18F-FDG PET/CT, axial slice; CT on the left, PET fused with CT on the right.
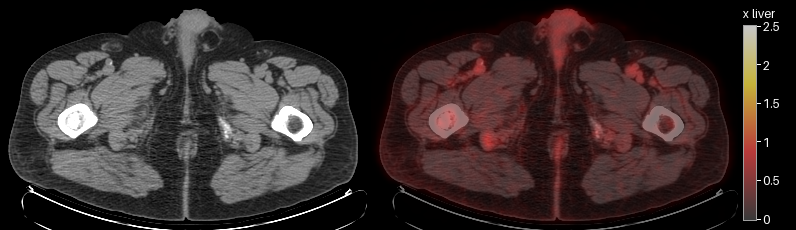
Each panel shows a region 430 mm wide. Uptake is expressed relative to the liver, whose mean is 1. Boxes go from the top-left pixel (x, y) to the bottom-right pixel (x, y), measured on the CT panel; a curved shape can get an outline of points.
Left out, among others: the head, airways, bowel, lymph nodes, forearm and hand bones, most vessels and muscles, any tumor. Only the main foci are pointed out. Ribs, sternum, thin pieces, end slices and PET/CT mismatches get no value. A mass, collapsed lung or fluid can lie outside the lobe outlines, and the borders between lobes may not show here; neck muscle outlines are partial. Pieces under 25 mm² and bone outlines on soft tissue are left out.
Upper thighs.
On this slice:
- Left gluteus maximus: (214, 150) to (318, 201); mean uptake 0.2 times the liver's
- Right gluteus maximus: (51, 150) to (159, 194); mean uptake 0.2 times the liver's
- Left ischium: (220, 120) to (228, 136)
- Left femur: (272, 105) to (312, 141); mean uptake 0.3 times the liver's
- Right femur: (58, 103) to (96, 137); mean uptake 0.5 times the liver's